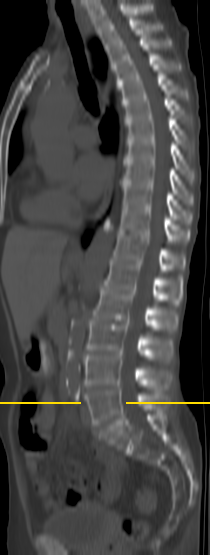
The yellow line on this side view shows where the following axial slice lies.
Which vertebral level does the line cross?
The line runs through the body of L5.
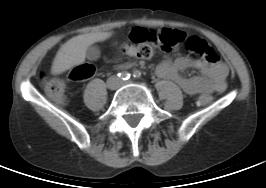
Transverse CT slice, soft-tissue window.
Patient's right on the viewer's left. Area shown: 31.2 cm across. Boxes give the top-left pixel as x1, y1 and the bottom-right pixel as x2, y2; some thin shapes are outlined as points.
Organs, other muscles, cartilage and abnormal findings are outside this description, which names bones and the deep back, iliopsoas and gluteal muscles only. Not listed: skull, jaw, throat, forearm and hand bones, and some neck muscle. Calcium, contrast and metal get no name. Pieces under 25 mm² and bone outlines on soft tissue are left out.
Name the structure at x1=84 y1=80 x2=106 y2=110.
Right psoas.
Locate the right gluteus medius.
Outline 35,106 61,121 69,136 62,136 47,124 36,113.
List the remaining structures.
Left ilium: outline 231,92 235,96 227,105 206,117 187,139 184,137 180,128 186,119
L5 vertebra: outline 130,84 144,87 155,105 170,114 162,120 152,121 140,131 136,141 136,155 128,134 115,130 117,118 114,115 100,118 108,110 115,93
Left deep back muscles: x1=141 y1=132 x2=179 y2=164
Left psoas: x1=156 y1=80 x2=181 y2=109
Right deep back muscles: x1=90 y1=132 x2=130 y2=165
Right ilium: outline 25,81 51,105 84,128 89,139 88,146 81,148 58,117 22,96 20,87